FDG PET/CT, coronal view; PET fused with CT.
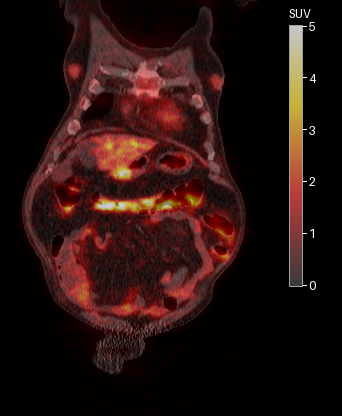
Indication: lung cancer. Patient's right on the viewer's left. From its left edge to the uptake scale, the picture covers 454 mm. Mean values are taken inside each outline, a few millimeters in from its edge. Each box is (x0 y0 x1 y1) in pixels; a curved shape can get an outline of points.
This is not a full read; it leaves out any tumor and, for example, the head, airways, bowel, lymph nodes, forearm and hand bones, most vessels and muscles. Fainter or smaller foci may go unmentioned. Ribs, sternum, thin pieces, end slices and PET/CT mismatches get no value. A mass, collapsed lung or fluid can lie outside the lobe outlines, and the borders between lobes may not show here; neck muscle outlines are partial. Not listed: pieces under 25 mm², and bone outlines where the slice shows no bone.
The plane lies in the front part of the trunk.
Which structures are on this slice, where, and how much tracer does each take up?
Outlined structures:
- Gallbladder: (52 163 70 181); SUVmean about 0.8
- Liver: (64 135 157 171); SUVmean about 1.9
- Right middle lobe: (84 96 111 119)
- Stomach: (155 152 192 175) and (113 156 147 179); SUVmean about 1.5; in or next to it: peak over SUV 5, where the scale ends
- Sternum: (133 62 160 96)
- Right rib: (80 99 88 108)
There is increased uptake outside the named organs at (97 202 114 209), (117 202 125 209) and (158 201 171 207) (brightest of these: peak over SUV 5, where the scale ends).